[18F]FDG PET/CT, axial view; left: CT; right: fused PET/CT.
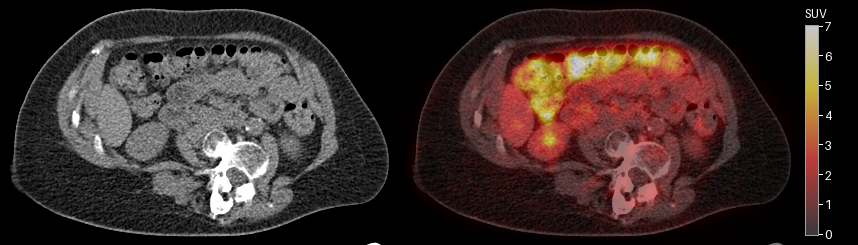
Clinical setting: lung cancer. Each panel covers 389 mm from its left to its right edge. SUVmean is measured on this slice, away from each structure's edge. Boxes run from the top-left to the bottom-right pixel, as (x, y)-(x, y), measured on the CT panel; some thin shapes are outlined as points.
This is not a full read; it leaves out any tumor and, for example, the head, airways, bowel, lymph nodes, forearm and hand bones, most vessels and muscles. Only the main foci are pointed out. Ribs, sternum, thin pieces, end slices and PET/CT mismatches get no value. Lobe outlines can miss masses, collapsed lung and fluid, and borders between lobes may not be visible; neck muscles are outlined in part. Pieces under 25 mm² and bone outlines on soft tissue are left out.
Abdominal level.
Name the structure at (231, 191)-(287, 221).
Left deep back muscles, SUVmean about 0.7.
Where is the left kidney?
At (282, 136)-(299, 157).
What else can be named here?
Right deep back muscles: (156, 176)-(207, 214); SUVmean about 0.7
Right kidney: (126, 122)-(167, 160); SUVmean about 3.1
Right psoas: (176, 127)-(201, 163); SUVmean about 0.9
Inferior vena cava: (203, 122)-(215, 127)
Right ribs: (72, 111)-(78, 124) and (96, 136)-(101, 149)
Vertebrae (parts of two levels): (198, 142)-(267, 203) and (219, 184)-(230, 190) and (236, 190)-(245, 200) and (214, 199)-(232, 212); SUVmean about 1.2
Left psoas: (265, 139)-(275, 157) and (266, 167)-(273, 180)
Liver: (92, 74)-(132, 146); SUVmean about 2.2
Aorta: (246, 118)-(262, 133); SUVmean about 1.3
Increased uptake in or close to the right kidney lies at (142, 132)-(152, 145); peak SUV 5.4 in this picture.
Further areas of uptake in the abdomen or pelvis: (119, 59)-(160, 124), (164, 51)-(223, 81), (229, 46)-(257, 65), (266, 50)-(274, 65) and (114, 72)-(118, 81); highest among them: peak over SUV 7, where the scale ends.